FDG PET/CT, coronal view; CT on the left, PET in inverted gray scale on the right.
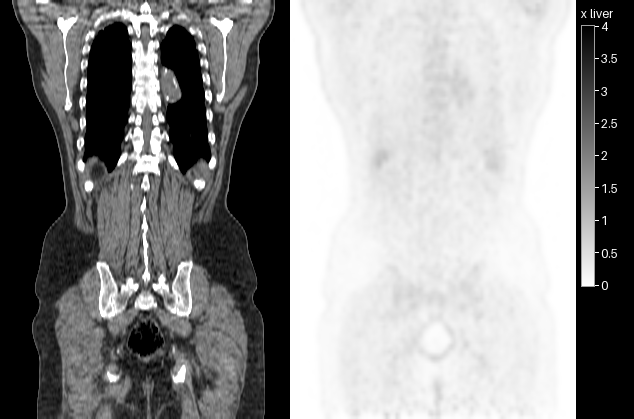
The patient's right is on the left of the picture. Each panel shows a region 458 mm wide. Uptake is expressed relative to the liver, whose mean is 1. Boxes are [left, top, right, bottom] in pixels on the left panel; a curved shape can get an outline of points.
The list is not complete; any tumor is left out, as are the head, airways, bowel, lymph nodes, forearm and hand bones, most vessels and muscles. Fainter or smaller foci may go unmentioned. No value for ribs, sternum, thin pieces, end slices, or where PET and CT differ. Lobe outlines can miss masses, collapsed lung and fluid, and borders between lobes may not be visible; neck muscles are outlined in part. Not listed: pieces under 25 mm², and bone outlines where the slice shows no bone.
The plane lies in the back part of the trunk.
[{"structure": "lower lobe of the left lung", "location": "[161, 56, 209, 168]", "uptake": "about 0.4 x liver"}, {"structure": "lower lobe of the right lung", "location": "[85, 66, 130, 168]", "uptake": "about 0.4 x liver"}, {"structure": "upper lobe of the left lung", "location": "[161, 25, 198, 62]", "uptake": "about 0.3 x liver"}, {"structure": "upper lobe of the right lung", "location": "[88, 22, 130, 80]", "uptake": "about 0.3 x liver"}, {"structure": "aorta", "location": "[161, 69, 180, 102]"}, {"structure": "left paraspinal muscles", "location": "[148, 169, 188, 274] and [150, 0, 167, 15]", "uptake": "about 0.3 x liver"}, {"structure": "right paraspinal muscles", "location": "[100, 169, 142, 280] and [122, 0, 139, 12]", "uptake": "about 0.3 x liver"}, {"structure": "left gluteus maximus", "location": "[196, 288, 245, 418]", "uptake": "about 0.2 x liver"}, {"structure": "right gluteus maximus", "location": "[56, 288, 101, 418] and [116, 388, 124, 393]", "uptake": "about 0.3 x liver"}, {"structure": "left gluteus medius", "location": "[191, 266, 210, 312]", "uptake": "about 0.2 x liver"}, {"structure": "right gluteus medius", "location": "[81, 266, 99, 312]", "uptake": "about 0.3 x liver"}, {"structure": "left iliac bone", "location": "[172, 263, 192, 315]", "uptake": "about 0.5 x liver"}, {"structure": "left ischium", "location": "[173, 366, 185, 384]"}, {"structure": "right iliac bone", "location": "[97, 263, 116, 318]", "uptake": "about 0.5 x liver"}, {"structure": "right ischium", "location": "[108, 372, 116, 380]"}, {"structure": "sacrum", "location": "[113, 285, 137, 312] and [153, 285, 177, 312] and [135, 294, 156, 309]", "uptake": "about 0.5 x liver"}, {"structure": "left clavicle", "location": "[210, 0, 217, 2]"}, {"structure": "left scapula", "location": "outline 211,19 216,19 217,22 221,22 222,19 231,19 231,27 225,38 226,62 222,99 217,99 217,97 222,90 224,41 221,31 213,24 and [237, 0, 251, 2]", "uptake": "about 0.3 x liver"}, {"structure": "right scapula", "location": "outline 59,16 61,16 61,18 62,19 69,19 70,18 70,16 73,16 73,18 75,19 76,18 76,16 77,16 76,21 74,22 74,24 73,24 72,25 72,27 70,27 69,28 69,30 67,31 67,33 66,34 66,37 65,38 65,49 66,50 66,55 67,56 67,65 66,66 66,71 65,72 65,74 66,75 66,87 68,91 68,96 70,100 70,105 69,106 69,108 65,108 65,106 66,105 66,97 67,96 67,88 66,87 66,84 65,83 65,63 66,62 66,56 65,55 65,47 64,46 64,41 63,40 63,34 62,33 62,31 60,30 60,28 58,24 58,19 59,18 and [37, 0, 50, 5]", "uptake": "about 0.5 x liver"}, {"structure": "vertebrae (parts of 17 levels)", "location": "[140, 3, 149, 15] and [122, 9, 156, 24] and [161, 13, 167, 18] and [133, 22, 140, 37] and [150, 25, 157, 37] and [135, 41, 144, 55] and [146, 41, 154, 55] and [134, 56, 154, 71] and [134, 72, 155, 87] and [135, 84, 156, 99] and [136, 100, 156, 112] and [136, 116, 141, 124] and [153, 116, 157, 124] and [132, 128, 142, 149] and [150, 128, 160, 152] and [129, 153, 164, 171] and [133, 166, 136, 174] and [156, 169, 159, 174] and [141, 175, 149, 190] and [141, 197, 145, 208] and [142, 216, 146, 230] and [143, 235, 147, 249] and [144, 250, 147, 271] and [142, 272, 149, 280] and [159, 278, 160, 284]", "uptake": "about 0.6 x liver"}, {"structure": "right ribs", "location": "[95, 13, 119, 24] and [128, 25, 132, 33] and [86, 31, 93, 40] and [132, 41, 135, 49] and [83, 47, 88, 52] and [132, 53, 134, 62] and [81, 59, 86, 71] and [81, 78, 86, 90] and [80, 97, 84, 108] and [132, 97, 135, 105] and [129, 116, 134, 121] and [80, 119, 85, 130] and [126, 131, 131, 140] and [77, 138, 83, 149] and [118, 153, 126, 165] and [78, 159, 83, 171] and [85, 181, 91, 190]"}, {"structure": "left ribs", "location": "[178, 16, 182, 18] and [159, 25, 166, 30] and [190, 28, 201, 37] and [154, 41, 158, 49] and [199, 44, 205, 52] and [155, 53, 157, 62] and [201, 59, 207, 68] and [203, 75, 209, 83] and [205, 91, 211, 102] and [157, 97, 160, 105] and [207, 109, 212, 121] and [158, 113, 163, 121] and [162, 131, 168, 140] and [209, 134, 214, 143] and [210, 156, 215, 168] and [169, 156, 176, 168] and [196, 181, 204, 190]"}]